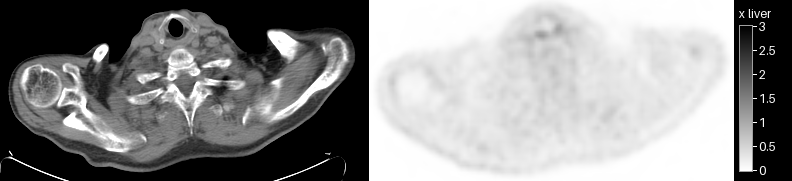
[18F]FDG PET/CT, axial slice; CT on the left, PET in inverted gray scale on the right.
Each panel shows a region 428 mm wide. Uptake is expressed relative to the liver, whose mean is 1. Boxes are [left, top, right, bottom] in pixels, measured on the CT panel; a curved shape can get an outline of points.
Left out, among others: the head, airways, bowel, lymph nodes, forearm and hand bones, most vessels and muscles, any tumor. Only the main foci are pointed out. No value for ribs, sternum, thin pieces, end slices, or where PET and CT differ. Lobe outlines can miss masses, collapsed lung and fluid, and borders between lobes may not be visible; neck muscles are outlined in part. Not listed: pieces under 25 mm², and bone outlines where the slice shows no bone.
The slice passes through the thoracic inlet.
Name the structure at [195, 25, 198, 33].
Left thyroid lobe.
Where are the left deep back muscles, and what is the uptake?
At [195, 101, 217, 132]; mean uptake 0.4 times the liver's.
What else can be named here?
Right thyroid lobe: [152, 31, 159, 42]
Right ribs: [137, 74, 159, 83] and [129, 89, 162, 103]
Left clavicle: [270, 32, 300, 57]
Left scapula: outline 332,41 344,48 345,59 339,66 337,76 329,84 314,91 293,111 281,117 254,117 243,124 247,109 270,93 277,79 281,79 278,95 280,110 293,104 329,65 329,55 324,46; mean uptake 0.3 times the liver's
Right scapula: outline 66,64 77,69 86,97 85,107 107,121 111,127 126,131 130,135 128,149 108,149 95,135 63,122 75,108 72,104 57,103 62,89 71,87 76,82 64,69; mean uptake 0.2 times the liver's
Vertebrae (parts of four levels): [167, 49, 193, 66] and [165, 64, 199, 80] and outline 196,82 211,93 195,108 190,126 184,111 175,102 159,102 157,99 171,85 187,99 and [214, 110, 221, 113]; mean uptake 0.5 times the liver's
Left ribs: [202, 59, 229, 67] and [204, 77, 243, 89] and [213, 101, 240, 110]
Right humerus: [21, 65, 61, 107]; mean uptake 0.2 times the liver's
Right deep back muscles: [159, 103, 184, 134]; mean uptake 0.4 times the liver's
Right clavicle: [94, 45, 106, 61]